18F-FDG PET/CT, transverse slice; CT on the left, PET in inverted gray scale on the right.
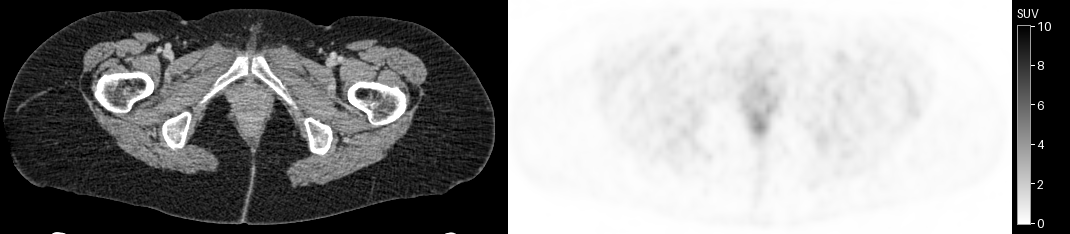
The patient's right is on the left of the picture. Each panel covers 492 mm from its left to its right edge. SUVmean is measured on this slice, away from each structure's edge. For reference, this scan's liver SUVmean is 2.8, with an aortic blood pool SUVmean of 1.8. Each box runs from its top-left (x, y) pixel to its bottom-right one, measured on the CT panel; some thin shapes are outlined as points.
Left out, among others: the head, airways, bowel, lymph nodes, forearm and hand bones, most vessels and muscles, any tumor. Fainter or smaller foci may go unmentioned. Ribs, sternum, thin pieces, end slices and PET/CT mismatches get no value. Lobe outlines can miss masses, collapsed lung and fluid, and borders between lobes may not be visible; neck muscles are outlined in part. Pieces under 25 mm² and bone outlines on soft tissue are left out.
Pelvis.
On this slice:
Left gluteus maximus: (291, 128) to (397, 186); SUVmean about 0.6
Right gluteus maximus: outline (103, 116) (128, 122) (152, 141) (171, 150) (199, 148) (207, 151) (216, 163) (203, 171) (180, 171) (147, 163) (114, 140) (101, 123); SUVmean about 0.6
Left iliopsoas: (341, 59) to (370, 80); SUVmean about 0.9
Right iliopsoas: (135, 55) to (159, 72); SUVmean about 0.8
Left ischium: (301, 118) to (331, 154); SUVmean about 1.1
Left pubic bone: outline (255, 55) (263, 56) (296, 109) (252, 72); SUVmean about 1.2
Right ischium: (163, 111) to (191, 149); SUVmean about 1.1
Right pubic bone: outline (238, 56) (247, 56) (247, 74) (235, 78) (200, 103) (211, 92) (217, 79) (228, 72); SUVmean about 1.2
Left femur: (347, 81) to (405, 125); SUVmean about 0.6
Right femur: (95, 72) to (153, 112); SUVmean about 0.6